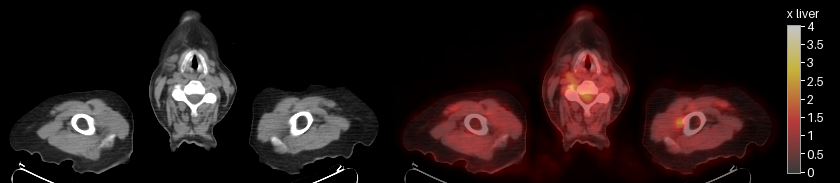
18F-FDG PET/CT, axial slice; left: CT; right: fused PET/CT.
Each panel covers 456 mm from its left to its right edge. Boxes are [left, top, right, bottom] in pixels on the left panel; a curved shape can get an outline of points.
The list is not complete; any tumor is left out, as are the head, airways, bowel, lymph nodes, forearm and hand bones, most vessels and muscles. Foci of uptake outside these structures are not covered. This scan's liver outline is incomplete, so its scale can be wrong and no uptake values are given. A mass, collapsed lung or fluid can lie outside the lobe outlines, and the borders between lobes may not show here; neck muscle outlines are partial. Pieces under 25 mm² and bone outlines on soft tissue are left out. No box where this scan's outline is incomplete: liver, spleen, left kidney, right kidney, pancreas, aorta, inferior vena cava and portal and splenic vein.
The slice passes through the middle of the neck.
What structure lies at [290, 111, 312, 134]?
Left humerus.
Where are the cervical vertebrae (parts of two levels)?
At [185, 81, 203, 93] and outline 176,90 179,90 193,105 199,103 204,98 214,97 214,101 203,101 200,103 195,108 196,115 193,116 188,104 173,96 and [204, 94, 213, 98].
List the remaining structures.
Right humerus: [71, 113, 93, 134]